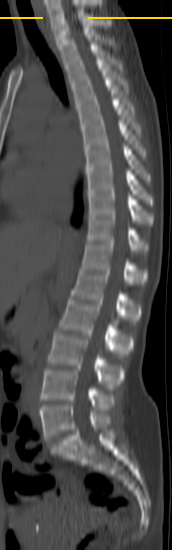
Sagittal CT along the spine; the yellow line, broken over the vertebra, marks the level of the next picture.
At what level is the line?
The line runs through the body of T1.
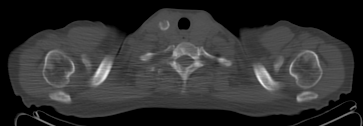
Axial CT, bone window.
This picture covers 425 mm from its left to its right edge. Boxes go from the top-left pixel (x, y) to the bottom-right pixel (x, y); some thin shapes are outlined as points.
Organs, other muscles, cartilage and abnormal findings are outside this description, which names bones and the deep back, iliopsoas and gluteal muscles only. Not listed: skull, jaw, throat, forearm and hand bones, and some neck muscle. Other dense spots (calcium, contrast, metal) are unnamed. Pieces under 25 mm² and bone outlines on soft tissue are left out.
The T1 vertebra is at (168, 42) to (204, 85). Left 1st rib at (199, 47) to (230, 65). Right 1st rib: (141, 53) to (154, 60) and (164, 45) to (173, 51). The left clavicle is at (255, 65) to (284, 94). The right clavicle is at (86, 59) to (110, 88). The left humerus is at (289, 50) to (321, 88). Right humerus: (42, 50) to (74, 87). Left scapula: (297, 88) to (316, 100) and (275, 61) to (280, 68). Right scapula: (50, 88) to (69, 101) and (84, 59) to (89, 66). The left deep back muscles are at (190, 72) to (210, 91). Right deep back muscles: (158, 71) to (178, 88).